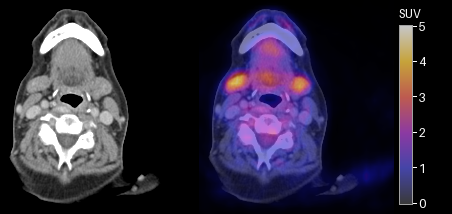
18F-FDG PET/CT, axial view; left: CT; right: fused PET/CT.
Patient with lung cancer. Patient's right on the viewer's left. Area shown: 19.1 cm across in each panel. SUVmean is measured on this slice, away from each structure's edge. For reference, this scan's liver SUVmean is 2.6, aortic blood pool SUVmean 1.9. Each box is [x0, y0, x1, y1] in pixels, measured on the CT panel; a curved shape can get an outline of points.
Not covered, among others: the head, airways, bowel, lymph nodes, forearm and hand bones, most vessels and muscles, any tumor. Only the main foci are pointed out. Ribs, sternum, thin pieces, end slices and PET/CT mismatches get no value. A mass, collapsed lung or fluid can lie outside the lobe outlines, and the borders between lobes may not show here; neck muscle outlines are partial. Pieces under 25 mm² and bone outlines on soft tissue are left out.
Level of the middle cervical spine.
Outlined structures:
Left deep back muscles (part): [76, 159, 87, 170]
Cervical vertebrae (parts of two levels): [42, 114, 81, 132] and outline 42,125 47,125 54,133 62,151 69,150 88,131 92,133 94,144 92,147 78,147 69,159 71,167 66,161 58,167 56,146 52,142 45,142 39,135; SUVmean 1.6
There is a focus of increased uptake at the level of the middle of the neck, right of the midline, in front of the spine (peak SUV 4.3 in this picture), at [30, 75, 43, 85].